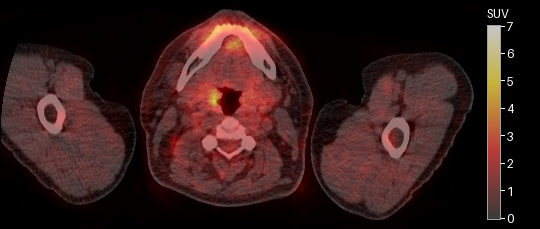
18F-FDG PET/CT, axial view; PET fused with CT.
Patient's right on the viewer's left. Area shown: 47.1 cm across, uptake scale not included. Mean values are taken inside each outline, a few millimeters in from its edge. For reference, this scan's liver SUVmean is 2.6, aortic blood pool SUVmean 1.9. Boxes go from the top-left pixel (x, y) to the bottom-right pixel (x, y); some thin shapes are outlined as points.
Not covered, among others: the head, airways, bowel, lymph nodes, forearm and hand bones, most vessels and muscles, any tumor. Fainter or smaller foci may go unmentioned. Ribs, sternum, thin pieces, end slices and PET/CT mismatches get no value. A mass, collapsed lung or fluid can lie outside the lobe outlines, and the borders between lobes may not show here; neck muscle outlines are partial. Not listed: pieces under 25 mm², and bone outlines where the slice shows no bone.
Level of the upper cervical spine.
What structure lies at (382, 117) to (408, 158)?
Left humerus, SUVmean 1.0.
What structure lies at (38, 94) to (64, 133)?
Right humerus, SUVmean 0.9.
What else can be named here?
Cervical vertebrae (parts of two levels): (221, 117) to (237, 127) and outline (218, 126) (224, 134) (229, 135) (234, 134) (242, 126) (243, 134) (253, 138) (254, 147) (251, 150) (243, 148) (233, 156) (226, 156) (217, 148) (226, 154) (231, 154) (241, 147) (243, 138) (220, 137) (217, 134) and (203, 135) to (216, 150)
A focus of increased uptake lies at the level of the upper neck, right of the midline, in front of the spine, at (210, 91) to (218, 106); peak SUV 5.3 in this picture. There is a focus of increased uptake at the level of the upper neck, over 4 cm in front of the spine, near the midline (peak SUV 4.4 in this picture), at (206, 25) to (232, 39). Focal uptake at the level of the upper neck, over 4 cm in front of the spine, near the midline, at (228, 41) to (239, 48): peak SUV 3.9 in this picture. Focal uptake at the level of the upper neck, over 4 cm in front of the spine, at (242, 26) to (252, 35): peak SUV 3.8 in this picture.